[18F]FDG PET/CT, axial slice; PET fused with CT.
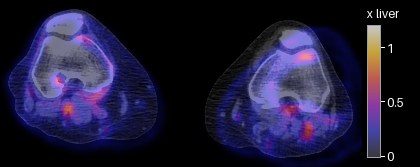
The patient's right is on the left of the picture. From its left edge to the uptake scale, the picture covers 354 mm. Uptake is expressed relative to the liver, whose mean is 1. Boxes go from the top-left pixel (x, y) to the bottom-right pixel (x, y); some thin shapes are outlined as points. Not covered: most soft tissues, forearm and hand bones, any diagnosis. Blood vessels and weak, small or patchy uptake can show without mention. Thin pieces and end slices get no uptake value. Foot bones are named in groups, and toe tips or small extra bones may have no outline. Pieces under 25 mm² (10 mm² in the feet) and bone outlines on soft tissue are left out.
Level of the knees.
Anatomy and uptake:
Left femur: (249, 48) to (329, 112); mean uptake 0.2 times the liver's
Right femur: (32, 35) to (112, 97); mean uptake 0.1 times the liver's
Left patella: (280, 30) to (312, 48); mean uptake 0.2 times the liver's
Right patella: (47, 13) to (82, 35); mean uptake 0.1 times the liver's